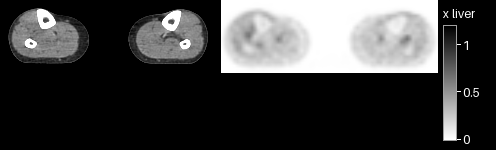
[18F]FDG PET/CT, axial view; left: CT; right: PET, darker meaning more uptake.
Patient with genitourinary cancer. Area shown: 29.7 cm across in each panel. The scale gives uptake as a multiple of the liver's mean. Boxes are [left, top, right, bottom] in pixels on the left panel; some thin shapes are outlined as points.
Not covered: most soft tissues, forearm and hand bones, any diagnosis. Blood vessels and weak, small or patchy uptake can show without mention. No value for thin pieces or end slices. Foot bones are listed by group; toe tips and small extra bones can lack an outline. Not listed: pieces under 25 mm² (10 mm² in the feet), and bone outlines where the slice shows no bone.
The slice passes through the lower legs.
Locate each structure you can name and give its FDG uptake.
Left fibula at [180, 39, 189, 48]. The right fibula is at [25, 39, 36, 48]. Left tibia, [162, 10, 180, 30], mean uptake 0.2 times the liver's. The right tibia is at [37, 9, 54, 28], mean uptake 0.2 times the liver's.